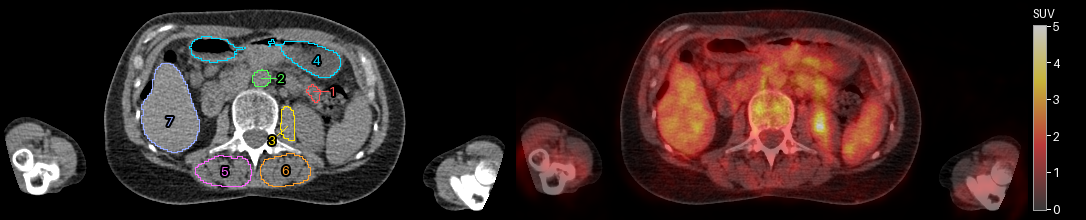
PET/CT with FDG, axial slice; left: CT; right: fused PET/CT.
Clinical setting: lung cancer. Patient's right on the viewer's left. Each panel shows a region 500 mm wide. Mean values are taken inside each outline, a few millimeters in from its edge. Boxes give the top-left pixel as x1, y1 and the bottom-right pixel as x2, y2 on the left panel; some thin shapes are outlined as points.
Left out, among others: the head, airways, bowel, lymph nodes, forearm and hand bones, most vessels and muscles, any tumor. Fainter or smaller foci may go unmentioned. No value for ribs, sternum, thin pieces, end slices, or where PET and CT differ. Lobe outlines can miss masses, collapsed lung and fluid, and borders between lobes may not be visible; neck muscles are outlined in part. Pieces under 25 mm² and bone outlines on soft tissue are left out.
Abdominal level.
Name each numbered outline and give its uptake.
1: pancreas
2: aorta, SUVmean about 2.3
3: left psoas, SUVmean about 1.2
4: stomach, SUVmean about 1.3
5: right deep back muscles, SUVmean about 1.0
6: left deep back muscles, SUVmean about 1.0
7: liver, SUVmean about 2.4
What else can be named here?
Left kidney: x1=300 y1=112 x2=322 y2=145
Spleen: x1=326 y1=96 x2=371 y2=163; SUVmean about 2.1
Right psoas: x1=217 y1=110 x2=227 y2=140
Left humerus: x1=450 y1=176 x2=461 y2=195
Vertebra: outline 246,90 261,90 275,100 278,110 273,134 297,153 283,148 274,153 264,149 257,155 254,165 246,149 211,151 228,143 235,135 237,128 232,105 234,99; SUVmean about 2.6
Increased uptake in or close to the left kidney lies at x1=300 y1=118 x2=307 y2=130; peak over SUV 5, where the scale ends.